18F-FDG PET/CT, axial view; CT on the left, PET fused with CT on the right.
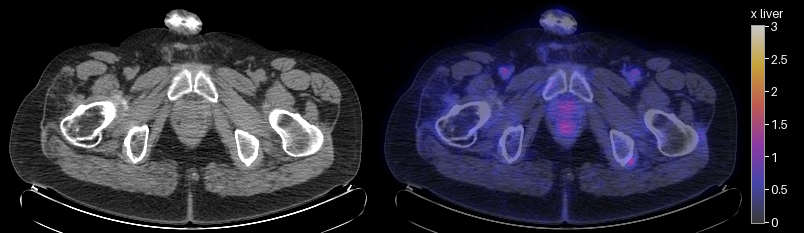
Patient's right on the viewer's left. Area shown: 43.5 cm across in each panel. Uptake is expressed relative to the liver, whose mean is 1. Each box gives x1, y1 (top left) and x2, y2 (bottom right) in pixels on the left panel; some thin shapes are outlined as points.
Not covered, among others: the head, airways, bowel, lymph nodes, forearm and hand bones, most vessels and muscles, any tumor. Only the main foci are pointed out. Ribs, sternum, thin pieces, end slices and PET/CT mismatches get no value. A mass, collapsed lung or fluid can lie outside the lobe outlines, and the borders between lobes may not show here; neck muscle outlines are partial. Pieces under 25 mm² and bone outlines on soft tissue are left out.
Pelvic level.
Left femoral artery at x1=258 y1=70 x2=264 y2=77. Right femoral artery at x1=124 y1=67 x2=130 y2=74. Left gluteus maximus x1=206 y1=154 x2=329 y2=195: mean uptake 0.2 times the liver's. Right gluteus maximus x1=48 y1=141 x2=175 y2=194: mean uptake 0.3 times the liver's. Left iliopsoas, x1=270 y1=83 x2=293 y2=106, mean uptake 0.3 times the liver's. The right iliopsoas is at x1=93 y1=74 x2=117 y2=93, mean uptake 0.4 times the liver's. Left ischium x1=235 y1=130 x2=258 y2=166: mean uptake 0.5 times the liver's. Left pubic bone, x1=194 y1=70 x2=217 y2=102, mean uptake 0.4 times the liver's. The right ischium is at x1=124 y1=125 x2=148 y2=162, mean uptake 0.5 times the liver's. The right pubic bone is at x1=168 y1=69 x2=191 y2=100, mean uptake 0.5 times the liver's. Left femur, x1=269 y1=108 x2=322 y2=156, mean uptake 0.2 times the liver's. The right femur is at x1=60 y1=100 x2=115 y2=147, mean uptake 0.3 times the liver's.